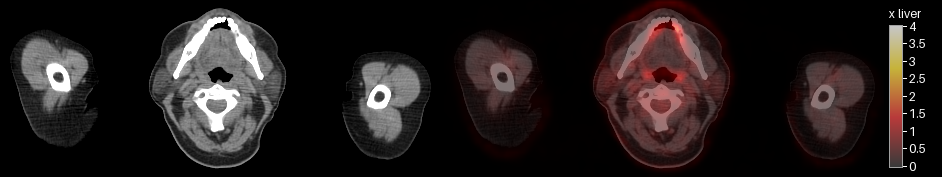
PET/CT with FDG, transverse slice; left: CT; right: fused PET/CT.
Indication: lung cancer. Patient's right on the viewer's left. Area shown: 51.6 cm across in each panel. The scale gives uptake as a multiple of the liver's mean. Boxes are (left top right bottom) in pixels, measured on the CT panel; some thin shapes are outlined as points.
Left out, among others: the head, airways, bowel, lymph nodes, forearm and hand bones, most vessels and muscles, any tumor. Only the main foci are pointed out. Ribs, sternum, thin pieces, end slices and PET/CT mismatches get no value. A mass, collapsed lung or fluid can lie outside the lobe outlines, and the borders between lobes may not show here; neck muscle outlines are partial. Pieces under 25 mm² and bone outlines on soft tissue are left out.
Level of the upper cervical spine.
The left humerus is at (367 84 389 108), mean uptake 0.2 times the liver's. Right humerus (47 63 69 90): mean uptake 0.2 times the liver's. Cervical vertebra, outline 216,85 226,90 235,90 238,95 231,95 236,102 221,117 223,128 214,131 211,129 212,119 196,102 205,93 201,92 196,96 195,93, mean uptake 0.8 times the liver's.
A focus of increased uptake lies at the level of the upper neck, over 4 cm in front of the spine, at (229 25 237 40); peak uptake 1.8 times the liver's mean. There is a focus of increased uptake at the level of the upper neck, over 4 cm in front of the spine, near the midline (peak uptake 1.5 times the liver's mean), at (209 27 216 36).